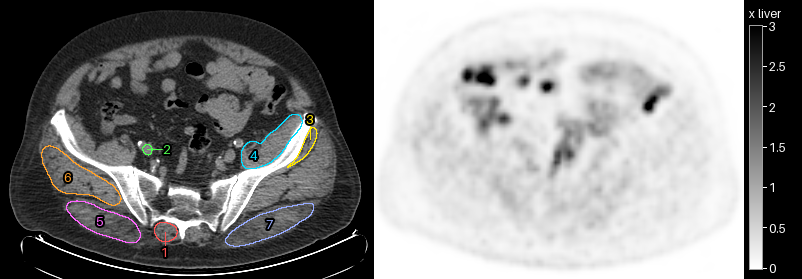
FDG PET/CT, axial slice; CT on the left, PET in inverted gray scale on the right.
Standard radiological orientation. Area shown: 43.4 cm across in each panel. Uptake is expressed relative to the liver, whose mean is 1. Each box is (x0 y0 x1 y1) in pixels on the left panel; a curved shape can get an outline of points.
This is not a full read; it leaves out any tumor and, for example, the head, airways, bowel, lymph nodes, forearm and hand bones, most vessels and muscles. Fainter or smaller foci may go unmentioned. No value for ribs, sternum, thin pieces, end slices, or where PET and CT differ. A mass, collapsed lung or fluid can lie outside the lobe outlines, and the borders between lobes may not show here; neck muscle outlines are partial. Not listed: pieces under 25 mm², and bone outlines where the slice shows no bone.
Pelvis.
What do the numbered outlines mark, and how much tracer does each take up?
1: right deep back muscles, mean uptake 0.3 times the liver's
2: right iliac vein
3: left gluteus minimus
4: left iliopsoas, mean uptake 0.3 times the liver's
5: right gluteus maximus, mean uptake 0.3 times the liver's
6: right gluteus medius, mean uptake 0.4 times the liver's
7: left gluteus maximus, mean uptake 0.3 times the liver's
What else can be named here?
Left iliac artery: (234 138 242 147)
Right iliac artery: (138 142 144 148)
Left iliac vein: (224 149 235 162)
Left deep back muscles: (188 228 209 242); mean uptake 0.4 times the liver's
Left gluteus medius: (249 138 332 208); mean uptake 0.3 times the liver's
Right iliopsoas: (72 124 134 165); mean uptake 0.5 times the liver's
Left ilium: outline 306,114 313,116 315,121 308,128 296,156 258,182 236,219 223,230 223,218 238,176 275,161 288,146; mean uptake 0.6 times the liver's
Right ilium: outline 60,110 63,110 65,122 83,153 99,162 132,168 136,190 145,213 144,223 131,212 116,182 105,171 69,151 51,123; mean uptake 0.7 times the liver's
Sacrum: (134 170 235 238); mean uptake 0.5 times the liver's
There is also increased uptake at (89 67 120 84), (270 95 283 110), (168 82 178 91), (125 116 132 121), (193 151 197 156) and (148 78 152 83) (brightest of these: peak over 3 x liver, where the scale ends), outside the named organs.